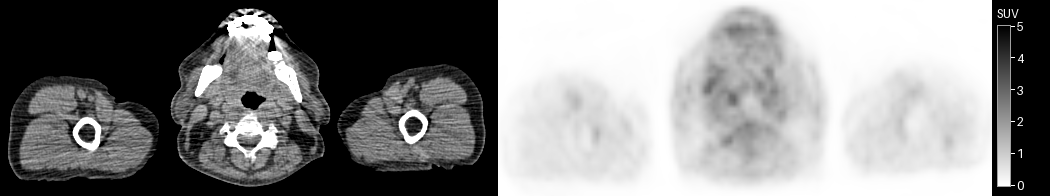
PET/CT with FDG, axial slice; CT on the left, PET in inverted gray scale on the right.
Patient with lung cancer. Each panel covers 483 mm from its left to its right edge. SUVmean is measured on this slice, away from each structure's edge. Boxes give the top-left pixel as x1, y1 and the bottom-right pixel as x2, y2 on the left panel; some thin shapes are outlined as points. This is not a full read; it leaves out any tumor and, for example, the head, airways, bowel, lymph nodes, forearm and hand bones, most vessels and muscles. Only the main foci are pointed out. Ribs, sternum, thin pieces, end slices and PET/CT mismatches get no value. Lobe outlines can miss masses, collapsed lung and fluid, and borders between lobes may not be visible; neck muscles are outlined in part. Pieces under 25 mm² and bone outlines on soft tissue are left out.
Level of the middle cervical spine.
On this slice:
Left humerus: x1=399 y1=109 x2=426 y2=143; SUVmean about 0.5
Right humerus: x1=73 y1=117 x2=100 y2=150; SUVmean about 0.6
Cervical vertebra: outline 247,115 256,117 264,132 269,130 269,125 276,128 271,131 272,144 258,148 252,160 236,145 224,142 226,131 220,133 226,123 228,130 234,131 241,118; SUVmean about 2.1